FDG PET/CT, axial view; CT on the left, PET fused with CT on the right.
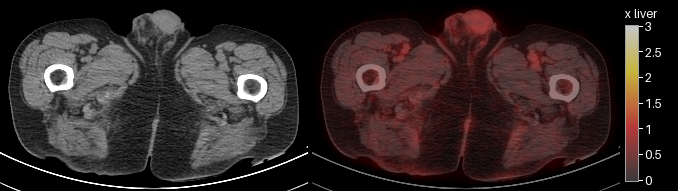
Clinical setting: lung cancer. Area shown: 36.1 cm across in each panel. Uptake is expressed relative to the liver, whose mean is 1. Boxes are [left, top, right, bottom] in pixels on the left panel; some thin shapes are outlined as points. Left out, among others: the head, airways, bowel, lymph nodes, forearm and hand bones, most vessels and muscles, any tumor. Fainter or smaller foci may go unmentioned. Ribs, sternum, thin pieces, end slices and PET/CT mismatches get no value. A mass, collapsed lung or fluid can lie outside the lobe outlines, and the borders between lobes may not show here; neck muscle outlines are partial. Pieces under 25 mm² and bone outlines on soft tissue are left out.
Level of the upper thighs, below the pelvic bones.
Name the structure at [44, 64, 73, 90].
Right femur, mean uptake 0.4 times the liver's.
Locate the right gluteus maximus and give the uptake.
At [48, 114, 104, 154]; mean uptake 0.3 times the liver's.
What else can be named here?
Left gluteus maximus: [195, 118, 260, 163]; mean uptake 0.3 times the liver's
Left femur: [237, 74, 266, 101]; mean uptake 0.3 times the liver's